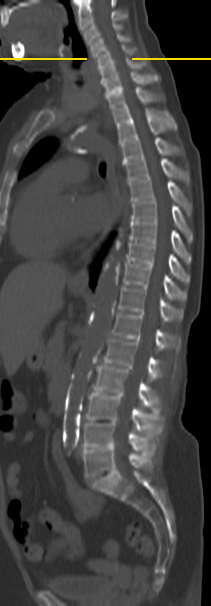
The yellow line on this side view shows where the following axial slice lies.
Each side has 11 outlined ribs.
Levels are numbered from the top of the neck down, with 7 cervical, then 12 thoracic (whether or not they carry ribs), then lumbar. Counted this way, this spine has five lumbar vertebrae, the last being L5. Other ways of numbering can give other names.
The line runs through the body of C5.
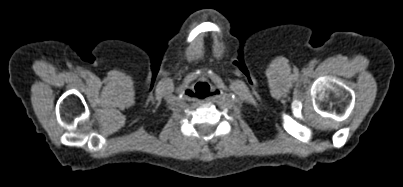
CT, axial slice, soft-tissue window.
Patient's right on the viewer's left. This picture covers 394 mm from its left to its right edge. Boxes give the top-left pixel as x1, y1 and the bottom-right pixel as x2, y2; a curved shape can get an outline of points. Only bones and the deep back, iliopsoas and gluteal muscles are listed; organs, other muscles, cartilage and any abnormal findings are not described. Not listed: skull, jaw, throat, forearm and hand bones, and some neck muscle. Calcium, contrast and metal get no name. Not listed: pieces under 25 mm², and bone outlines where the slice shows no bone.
On this slice:
C5 vertebra: x1=185 y1=106 x2=232 y2=122 and x1=182 y1=120 x2=196 y2=135 and x1=217 y1=131 x2=227 y2=135
Part of C6: x1=217 y1=122 x2=229 y2=131
Left clavicle: x1=282 y1=114 x2=311 y2=141
Right clavicle: x1=88 y1=133 x2=106 y2=149
Left humerus: x1=311 y1=76 x2=354 y2=121
Right humerus: x1=55 y1=89 x2=89 y2=131
Left scapula: x1=333 y1=128 x2=348 y2=147 and x1=293 y1=103 x2=302 y2=124
Right scapula: x1=61 y1=128 x2=89 y2=146
Left deep back muscles (part): x1=214 y1=137 x2=235 y2=155
Right deep back muscles (part): x1=177 y1=139 x2=196 y2=153